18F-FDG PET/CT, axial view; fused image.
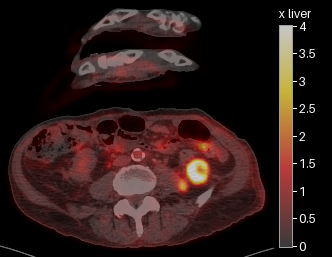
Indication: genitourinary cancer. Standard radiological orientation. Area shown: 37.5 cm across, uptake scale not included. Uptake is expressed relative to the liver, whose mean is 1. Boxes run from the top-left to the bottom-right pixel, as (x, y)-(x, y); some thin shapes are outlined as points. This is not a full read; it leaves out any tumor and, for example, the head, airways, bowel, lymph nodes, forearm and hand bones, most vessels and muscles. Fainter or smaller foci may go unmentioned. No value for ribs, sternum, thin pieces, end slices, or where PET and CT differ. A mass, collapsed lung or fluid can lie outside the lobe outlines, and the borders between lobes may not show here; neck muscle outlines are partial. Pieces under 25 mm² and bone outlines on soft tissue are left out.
Level of the iliac crests.
Right kidney at (68, 148)-(96, 181). The aorta is at (131, 148)-(143, 161), mean uptake 1.0 times the liver's. The inferior vena cava is at (113, 155)-(130, 165), mean uptake 0.8 times the liver's. The left deep back muscles are at (145, 207)-(187, 240), mean uptake 0.4 times the liver's. The right deep back muscles are at (90, 211)-(134, 241), mean uptake 0.3 times the liver's. The left psoas is at (155, 165)-(181, 191), mean uptake 0.6 times the liver's away from the focus. Right psoas (89, 173)-(113, 199): mean uptake 0.3 times the liver's. Left ilium at (195, 187)-(212, 206). Vertebrae (parts of two levels) (116, 166)-(153, 195) and (145, 197)-(158, 210) and (114, 199)-(126, 214) and outline (144, 201) (151, 204) (154, 209) (149, 209) (140, 218) (142, 232) (138, 235) (135, 219) (130, 214) (119, 213) (119, 210) (125, 203) (137, 210): mean uptake 0.4 times the liver's.
Focal uptake at the edge of the left psoas, at (179, 181)-(185, 189): peak uptake 2.7 times the liver's mean.
There is increased uptake outside the named organs at (186, 159)-(207, 183) and (199, 143)-(206, 149) (brightest of these: peak above 4 times the liver's mean, the top of the scale).